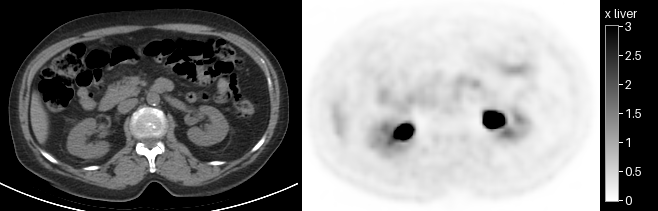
PET/CT with FDG, axial view; left: CT; right: PET, darker meaning more uptake.
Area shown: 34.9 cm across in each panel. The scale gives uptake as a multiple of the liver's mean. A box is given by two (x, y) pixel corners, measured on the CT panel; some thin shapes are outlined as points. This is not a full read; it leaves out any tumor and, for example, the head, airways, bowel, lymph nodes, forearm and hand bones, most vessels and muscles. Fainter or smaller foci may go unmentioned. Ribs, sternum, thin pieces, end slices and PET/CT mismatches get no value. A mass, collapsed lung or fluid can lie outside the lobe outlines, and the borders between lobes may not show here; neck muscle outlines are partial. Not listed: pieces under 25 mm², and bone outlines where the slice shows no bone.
Abdominal level.
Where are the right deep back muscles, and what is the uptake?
At (89, 156)-(146, 186); mean uptake 0.4 times the liver's.
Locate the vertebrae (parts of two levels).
At (132, 108)-(163, 121) and (158, 142)-(164, 151) and (136, 143)-(141, 151) and (139, 147)-(160, 171).
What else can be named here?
Left kidney: (187, 105)-(227, 145); mean uptake 1.1 times the liver's
Aorta: (146, 92)-(159, 104)
Left deep back muscles: (157, 150)-(212, 183); mean uptake 0.3 times the liver's
Right kidney: (67, 118)-(109, 158); mean uptake 1.1 times the liver's
Liver: (30, 92)-(48, 143); here 0.7 times the whole liver's mean
Inferior vena cava: (117, 98)-(136, 112)
Left ribs: (253, 137)-(264, 150) and (210, 162)-(223, 164)
Left psoas: (168, 119)-(172, 137)
Right psoas: (125, 127)-(130, 141)
Right ribs: (41, 151)-(55, 162) and (84, 167)-(97, 169)
Pancreas: (107, 77)-(139, 100); mean uptake 0.6 times the liver's
On PET there is increased uptake at (181, 110)-(203, 128), in or next to the left kidney (peak above 3 times the liver's mean, the top of the scale). Increased uptake in or close to the right kidney lies at (89, 123)-(112, 140); peak above 3 times the liver's mean, the top of the scale.